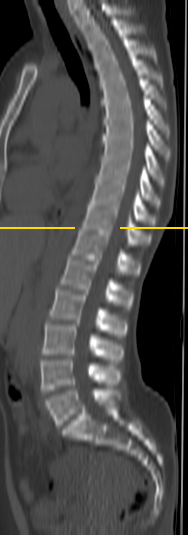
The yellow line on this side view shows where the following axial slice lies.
The line runs through the body of T11.
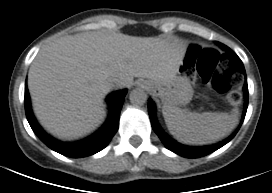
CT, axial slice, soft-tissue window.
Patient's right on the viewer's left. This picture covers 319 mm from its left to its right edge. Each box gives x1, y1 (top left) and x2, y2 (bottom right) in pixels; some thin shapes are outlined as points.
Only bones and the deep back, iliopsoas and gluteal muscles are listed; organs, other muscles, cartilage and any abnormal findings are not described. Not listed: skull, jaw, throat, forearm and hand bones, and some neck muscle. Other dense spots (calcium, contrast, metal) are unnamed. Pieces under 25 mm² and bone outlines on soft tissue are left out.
[{"structure": "T11 vertebra", "location": "x1=113 y1=109 x2=157 y2=157"}, {"structure": "left 7th rib", "location": "x1=235 y1=49 x2=247 y2=63"}, {"structure": "left 8th rib", "location": "x1=248 y1=79 x2=252 y2=94"}, {"structure": "left 9th rib", "location": "x1=244 y1=105 x2=251 y2=123"}, {"structure": "left 10th rib", "location": "x1=209 y1=143 x2=230 y2=157"}, {"structure": "left 11th rib", "location": "x1=162 y1=149 x2=175 y2=156"}, {"structure": "right 7th rib", "location": "x1=25 y1=47 x2=37 y2=64"}, {"structure": "right 8th rib", "location": "x1=19 y1=83 x2=23 y2=103"}, {"structure": "right 9th rib", "location": "x1=24 y1=119 x2=34 y2=138"}, {"structure": "right 10th rib", "location": "x1=52 y1=151 x2=71 y2=162"}, {"structure": "right 11th rib", "location": "x1=94 y1=146 x2=110 y2=157"}, {"structure": "left deep back muscles", "location": "x1=140 y1=154 x2=184 y2=171"}, {"structure": "right deep back muscles", "location": "x1=90 y1=155 x2=131 y2=171"}]